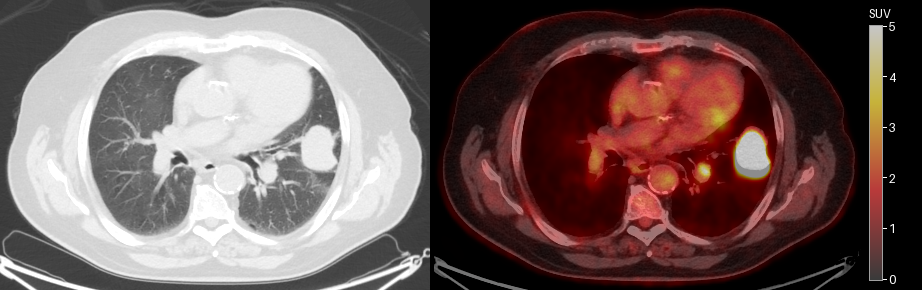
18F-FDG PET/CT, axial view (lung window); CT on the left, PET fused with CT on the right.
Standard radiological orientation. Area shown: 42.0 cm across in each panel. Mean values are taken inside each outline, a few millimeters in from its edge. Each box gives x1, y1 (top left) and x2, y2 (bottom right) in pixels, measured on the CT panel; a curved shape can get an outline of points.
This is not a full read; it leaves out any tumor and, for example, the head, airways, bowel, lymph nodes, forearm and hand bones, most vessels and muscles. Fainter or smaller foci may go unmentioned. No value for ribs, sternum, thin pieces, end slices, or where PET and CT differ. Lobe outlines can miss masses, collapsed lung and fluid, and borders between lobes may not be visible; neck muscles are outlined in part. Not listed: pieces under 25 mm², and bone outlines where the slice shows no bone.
The slice passes through the chest.
[{"structure": "left lower lobe", "location": "x1=239 y1=168 x2=335 y2=235", "uptake": "SUVmean 0.9"}, {"structure": "right lower lobe", "location": "x1=91 y1=159 x2=194 y2=235", "uptake": "SUVmean 0.8"}, {"structure": "right middle lobe", "location": "x1=88 y1=81 x2=178 y2=164", "uptake": "SUVmean 0.7"}, {"structure": "left upper lobe", "location": "x1=257 y1=67 x2=341 y2=174", "uptake": "SUVmean 0.9 away from the focus"}, {"structure": "right upper lobe", "location": "x1=109 y1=56 x2=199 y2=86", "uptake": "SUVmean 0.5"}, {"structure": "myocardium", "location": "x1=243 y1=65 x2=307 y2=132", "uptake": "SUVmean 2.0"}, {"structure": "right atrium", "location": "x1=176 y1=76 x2=198 y2=106", "uptake": "SUVmean 2.0"}, {"structure": "left ventricle", "location": "x1=263 y1=78 x2=292 y2=114", "uptake": "SUVmean 2.0"}, {"structure": "right ventricle", "location": "x1=216 y1=56 x2=266 y2=95", "uptake": "SUVmean 1.9"}, {"structure": "aorta", "location": "x1=192 y1=87 x2=227 y2=117 and x1=214 y1=164 x2=244 y2=192", "uptake": "SUVmean 2.2"}, {"structure": "pulmonary artery", "location": "x1=166 y1=122 x2=225 y2=152"}, {"structure": "left deep back muscles", "location": "x1=219 y1=236 x2=256 y2=257", "uptake": "SUVmean 0.9"}, {"structure": "right deep back muscles", "location": "x1=170 y1=237 x2=208 y2=256", "uptake": "SUVmean 0.9"}, {"structure": "left scapula", "location": "x1=363 y1=168 x2=379 y2=185 and x1=333 y1=190 x2=359 y2=218"}, {"structure": "right scapula", "location": "outline 48,162 51,162 62,173 66,179 69,193 88,212 85,213 71,199 65,184 50,172"}, {"structure": "sternum", "location": "x1=199 y1=37 x2=232 y2=52"}, {"structure": "vertebra", "location": "x1=193 y1=187 x2=229 y2=219 and x1=193 y1=227 x2=229 y2=243", "uptake": "SUVmean 1.8"}, {"structure": "right ribs", "location": "x1=114 y1=49 x2=145 y2=69 and x1=78 y1=106 x2=89 y2=183 and x1=185 y1=217 x2=193 y2=230 and outline 104,222 140,240 143,244 124,243 108,230"}, {"structure": "left ribs", "location": "x1=278 y1=44 x2=324 y2=74 and x1=340 y1=107 x2=349 y2=145 and outline 334,195 336,195 335,202 325,219 314,231 301,237 312,226 317,216 and outline 232,214 235,222 243,229 276,243 260,243 245,237 230,224 229,217"}]
Focal uptake in the left upper lobe, at x1=300 y1=131 x2=335 y2=178: peak above SUV 5, the top of the scale. Focal uptake in the chest, left of the midline, next to the left lower lobe and the left upper lobe, at x1=266 y1=166 x2=274 y2=175: peak SUV 4.9 in this picture.